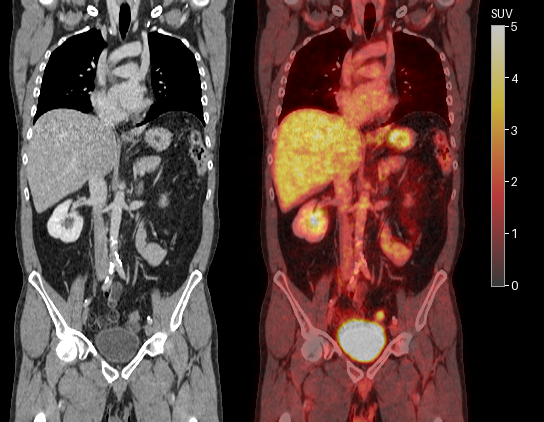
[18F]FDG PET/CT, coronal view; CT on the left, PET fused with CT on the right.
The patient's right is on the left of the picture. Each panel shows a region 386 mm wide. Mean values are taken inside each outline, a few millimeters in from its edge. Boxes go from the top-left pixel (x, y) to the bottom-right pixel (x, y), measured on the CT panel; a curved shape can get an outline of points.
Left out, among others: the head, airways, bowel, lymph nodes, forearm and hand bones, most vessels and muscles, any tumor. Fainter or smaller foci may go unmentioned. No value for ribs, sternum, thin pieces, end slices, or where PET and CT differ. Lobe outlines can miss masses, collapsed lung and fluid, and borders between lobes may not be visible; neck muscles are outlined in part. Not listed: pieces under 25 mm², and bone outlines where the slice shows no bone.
The plane lies in the middle of the trunk.
The left adrenal is at (135, 180) to (142, 196). The bladder is at (95, 326) to (138, 361), peak above the display maximum of SUV 5. The left kidney is at (159, 193) to (167, 205). Right kidney, (47, 199) to (81, 243), mean SUV 2.4, below the liver. The liver is at (26, 109) to (118, 213) and (131, 128) to (144, 134), mean SUV 3.2. Lower lobe of the left lung, outline (184, 96) (200, 98) (203, 123) (194, 113) (186, 110) (168, 110) (138, 125) (145, 121) (149, 109) (155, 111) (159, 107) (168, 105), mean SUV 0.5, well below the liver. Lower lobe of the right lung (34, 99) to (91, 121): mean SUV 0.7, well below the liver. Middle lobe of the right lung, (38, 81) to (93, 102), mean SUV 0.7, well below the liver. Upper lobe of the left lung, (147, 32) to (200, 110), mean SUV 0.6, well below the liver. Upper lobe of the right lung (41, 30) to (105, 85): mean SUV 0.6, well below the liver. The pancreas is at (135, 156) to (159, 172), mean SUV 1.8, below the liver. Stomach with its contents, (143, 128) to (170, 151), mean SUV 3.2; in or next to it: SUV up to 4.8 here. Left lobe of the thyroid at (131, 0) to (138, 20). Right lobe of the thyroid, (111, 0) to (118, 22), mean SUV 1.2, well below the liver. Heart muscle: (132, 101) to (148, 119). Left atrium, (110, 81) to (142, 113), mean SUV 2.2, below the liver. Right atrium, (91, 90) to (119, 119), mean SUV 2.4, below the liver. Aorta (110, 189) to (123, 260) and (109, 43) to (141, 61): mean SUV 2.0, below the liver. Left common iliac artery at (115, 261) to (127, 278). Left external iliac artery at (146, 315) to (151, 323). Right iliac artery: (101, 264) to (112, 290) and (84, 298) to (90, 305). Left external iliac or femoral vein: (145, 323) to (152, 335). Right common iliac vein at (96, 268) to (105, 280). The right iliac vein is at (82, 308) to (87, 322). IVC, (88, 173) to (108, 267) and (98, 114) to (114, 130), mean SUV 2.1, below the liver. The portal or splenic vein is at (140, 167) to (144, 175) and (72, 158) to (75, 162). Pulmonary artery, (112, 64) to (137, 76), mean SUV 2.1, below the liver. The left gluteus medius is at (190, 287) to (207, 335), mean SUV 0.8. Right gluteus medius (20, 289) to (37, 344): mean SUV 0.8. Left gluteus minimus, (183, 294) to (195, 340), mean SUV 0.8. Right gluteus minimus, (35, 291) to (50, 337), mean SUV 0.9. The left iliopsoas muscle is at (152, 276) to (188, 329) and (168, 345) to (187, 376), mean SUV 0.9. Right iliopsoas muscle (44, 278) to (83, 329) and (47, 360) to (60, 383): mean SUV 0.9. The left acetabulum and pubis are at outline (156, 332) (165, 334) (161, 352) (154, 355) (143, 353) (141, 359) (130, 371) (128, 378) (126, 380) (123, 378) (122, 369) (137, 355) (143, 343), mean SUV 1.2. Left iliac bone, outline (193, 270) (198, 270) (201, 277) (189, 291) (187, 301) (182, 309) (180, 322) (171, 331) (171, 315) (185, 292), mean SUV 1.0. Right iliac bone and acetabulum, outline (33, 270) (37, 272) (45, 292) (61, 315) (62, 320) (70, 328) (78, 330) (88, 339) (95, 351) (94, 355) (91, 353) (81, 359) (77, 348) (76, 352) (67, 340) (63, 340) (56, 335) (56, 324) (49, 314) (45, 300) (28, 278), mean SUV 1.0. Right pubis (101, 362) to (117, 382): mean SUV 1.2. Left clavicle at (151, 6) to (161, 16). Right clavicle: (87, 6) to (96, 16). Left femur at (189, 416) to (196, 421). Right femur, (56, 339) to (76, 361) and (34, 411) to (45, 421), mean SUV 0.5. Left humerus: (193, 0) to (207, 7). The right humerus is at (40, 0) to (51, 5). Right ribs: (75, 26) to (88, 33) and (58, 38) to (64, 44) and (45, 51) to (50, 57) and (39, 64) to (44, 70) and (35, 77) to (40, 83) and (34, 88) to (38, 97) and (31, 105) to (36, 115) and (27, 129) to (31, 138) and (23, 154) to (26, 164) and (24, 188) to (28, 198). The left ribs are at (157, 28) to (170, 35) and (182, 39) to (188, 46) and (194, 53) to (199, 59) and (199, 68) to (203, 76) and (201, 83) to (205, 89) and (201, 96) to (205, 104) and (204, 113) to (207, 123) and (206, 137) to (209, 145) and (208, 161) to (211, 170) and (206, 189) to (209, 198).
Increased uptake in or close to the right kidney lies at (66, 216) to (70, 222); peak above the display maximum of SUV 5.